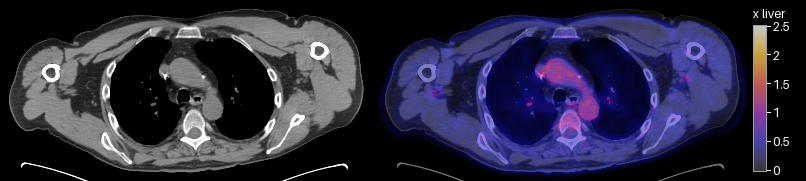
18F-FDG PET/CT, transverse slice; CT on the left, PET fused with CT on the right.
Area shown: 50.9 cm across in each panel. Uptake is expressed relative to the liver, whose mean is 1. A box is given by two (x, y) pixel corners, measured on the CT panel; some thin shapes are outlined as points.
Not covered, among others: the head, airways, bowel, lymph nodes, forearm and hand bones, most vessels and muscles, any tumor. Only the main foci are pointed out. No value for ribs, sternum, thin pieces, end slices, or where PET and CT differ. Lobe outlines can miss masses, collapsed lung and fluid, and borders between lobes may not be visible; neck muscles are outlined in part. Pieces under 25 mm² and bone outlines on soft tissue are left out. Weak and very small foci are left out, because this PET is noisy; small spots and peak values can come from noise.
Thoracic level.
Left lower lobe, (215, 118)-(261, 139), mean uptake 0.3 times the liver's. The left upper lobe is at (194, 39)-(272, 127), mean uptake 0.3 times the liver's. Right upper lobe, (110, 38)-(180, 144), mean uptake 0.3 times the liver's. Aorta (170, 59)-(202, 86) and (202, 93)-(222, 119): mean uptake 1.0 times the liver's. Left deep back muscles, (199, 142)-(222, 154), mean uptake 0.5 times the liver's. The right deep back muscles are at (169, 143)-(192, 156), mean uptake 0.5 times the liver's. Left humerus, (310, 42)-(328, 59), mean uptake 0.4 times the liver's. Right humerus (42, 64)-(59, 81): mean uptake 0.3 times the liver's. The left scapula is at outline (295, 114) (303, 115) (304, 117) (297, 125) (293, 126) (288, 131) (284, 139) (277, 147) (272, 149) (269, 152) (267, 152) (269, 149) (276, 146) (282, 140) (290, 125) (290, 122). The right scapula is at outline (103, 133) (107, 134) (111, 144) (116, 150) (124, 153) (124, 155) (130, 160) (129, 163) (119, 154) (103, 145) (101, 141). Sternum at (177, 27)-(200, 37). Vertebra (180, 109)-(210, 148): mean uptake 1.0 times the liver's. Right ribs: (136, 31)-(152, 43) and (107, 62)-(114, 76) and (103, 85)-(109, 99) and (109, 114)-(122, 138). Left ribs at (233, 36)-(251, 51) and (268, 70)-(276, 81) and (274, 93)-(280, 107) and (260, 119)-(273, 139).